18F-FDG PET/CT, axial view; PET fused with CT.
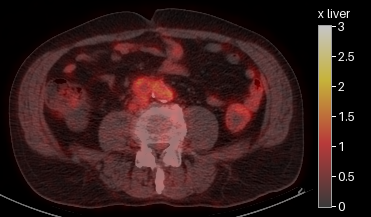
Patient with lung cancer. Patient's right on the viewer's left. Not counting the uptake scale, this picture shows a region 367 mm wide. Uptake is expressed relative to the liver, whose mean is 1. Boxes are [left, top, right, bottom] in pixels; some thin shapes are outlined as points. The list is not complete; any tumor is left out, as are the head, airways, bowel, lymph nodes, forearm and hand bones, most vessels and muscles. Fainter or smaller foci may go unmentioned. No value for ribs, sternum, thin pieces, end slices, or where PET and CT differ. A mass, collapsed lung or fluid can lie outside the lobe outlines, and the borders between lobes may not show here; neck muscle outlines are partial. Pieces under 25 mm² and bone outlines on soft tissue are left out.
The slice passes through the abdomen.
The aorta is at [151, 83, 171, 100], mean uptake 1.2 times the liver's. Inferior vena cava: [134, 94, 147, 102]. The left deep back muscles are at [167, 160, 214, 197], mean uptake 0.3 times the liver's. Right deep back muscles [100, 163, 152, 196]: mean uptake 0.3 times the liver's. The left psoas is at [186, 107, 216, 148], mean uptake 0.3 times the liver's. Right psoas, [99, 111, 129, 149], mean uptake 0.3 times the liver's. The vertebrae (parts of two levels) are at [135, 107, 185, 166] and [143, 153, 154, 168] and [164, 154, 174, 165] and [155, 171, 162, 192].